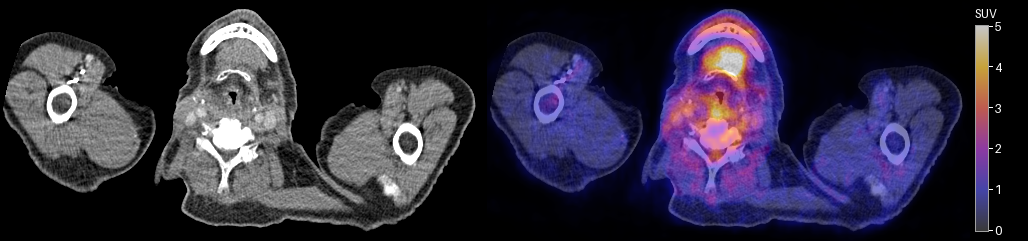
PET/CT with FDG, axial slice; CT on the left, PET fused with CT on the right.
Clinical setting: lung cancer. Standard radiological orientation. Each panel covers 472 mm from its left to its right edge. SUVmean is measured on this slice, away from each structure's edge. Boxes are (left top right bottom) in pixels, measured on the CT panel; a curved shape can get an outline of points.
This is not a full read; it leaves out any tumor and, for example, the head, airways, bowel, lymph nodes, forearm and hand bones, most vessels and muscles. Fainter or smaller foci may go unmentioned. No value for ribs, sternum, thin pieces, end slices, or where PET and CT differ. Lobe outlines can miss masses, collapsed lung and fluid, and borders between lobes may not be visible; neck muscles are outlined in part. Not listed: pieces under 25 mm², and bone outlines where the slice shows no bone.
Level of the middle cervical spine.
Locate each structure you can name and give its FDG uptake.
The left deep back muscles (part) are at (232 166 262 196), SUVmean about 1.7. Right deep back muscles (part), (194 164 214 188), SUVmean about 1.4. Left humerus (393 123 421 164): SUVmean about 1.0. Right humerus, (47 84 76 123), SUVmean about 1.2. Left scapula at (383 179 398 196). Cervical vertebrae (parts of two levels), (214 118 245 143) and (203 124 210 134) and (214 127 253 148) and outline 198,138 207,140 224,163 236,157 241,147 255,143 257,156 232,166 227,175 227,186 218,189 223,176 220,161 198,145, SUVmean about 1.9.
There is a focus of increased uptake at the level of the middle of the neck, over 4 cm in front of the spine (peak over SUV 5, where the scale ends), at (220 47 257 76). A focus of increased uptake lies at the level of the middle of the neck, near the midline, next to the spine, at (224 104 240 119); peak SUV 4.7 in this picture.